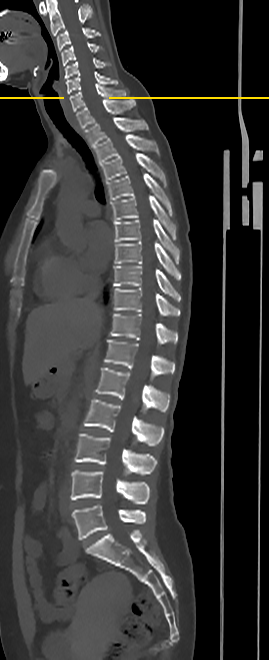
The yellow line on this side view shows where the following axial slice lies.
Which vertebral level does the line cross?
The slice is at C7.
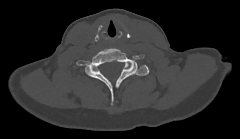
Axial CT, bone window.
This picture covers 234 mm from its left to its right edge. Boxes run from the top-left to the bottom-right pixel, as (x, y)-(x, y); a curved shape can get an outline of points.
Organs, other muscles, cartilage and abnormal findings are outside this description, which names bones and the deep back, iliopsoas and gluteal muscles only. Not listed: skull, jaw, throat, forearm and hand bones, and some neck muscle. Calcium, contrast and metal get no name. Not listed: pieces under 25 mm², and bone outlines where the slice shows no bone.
On this slice:
- C7 vertebra: outline (105, 49) (118, 49) (127, 58) (144, 55) (135, 60) (137, 71) (121, 80) (114, 91) (112, 104) (109, 86) (85, 73) (84, 65) (76, 64) (78, 60) (91, 62) (98, 52)
- Part of T1: (136, 65)-(149, 74)
- Left deep back muscles (part): (121, 82)-(148, 105)
- Right deep back muscles (part): (79, 82)-(104, 105)